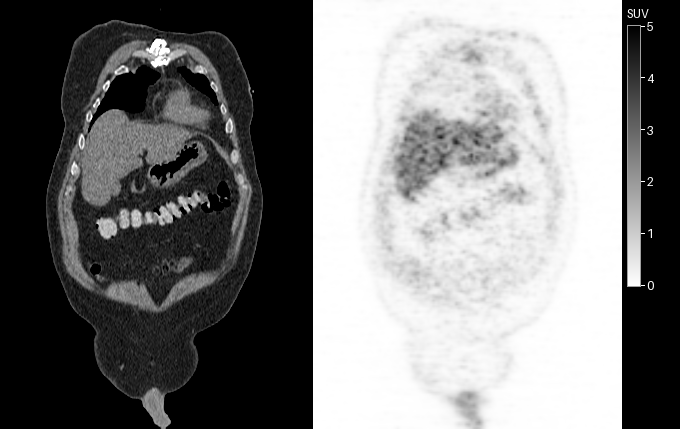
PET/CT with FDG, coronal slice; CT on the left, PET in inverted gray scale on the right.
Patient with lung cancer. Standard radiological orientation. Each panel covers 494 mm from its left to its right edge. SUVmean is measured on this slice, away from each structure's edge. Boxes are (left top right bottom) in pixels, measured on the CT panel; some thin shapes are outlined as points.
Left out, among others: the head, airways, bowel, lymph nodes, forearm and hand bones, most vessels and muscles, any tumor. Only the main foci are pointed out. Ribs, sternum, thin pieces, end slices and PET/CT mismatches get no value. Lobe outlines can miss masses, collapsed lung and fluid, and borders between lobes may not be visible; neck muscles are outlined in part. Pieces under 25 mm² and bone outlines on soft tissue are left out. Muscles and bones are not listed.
The plane lies in the front part of the trunk.
Gallbladder at (111 182 120 196). The liver is at (81 109 193 205), SUVmean about 2.4. Right middle lobe, (93 82 151 117), SUVmean about 0.5. Left upper lobe: outline 179,67 185,67 193,75 198,73 207,79 208,85 216,97 216,104 210,96 189,83 178,70. The right upper lobe is at (112 66 158 83). The stomach is at (147 141 207 188), SUVmean about 1.5. The right ventricle is at (163 90 207 126), SUVmean about 1.3.